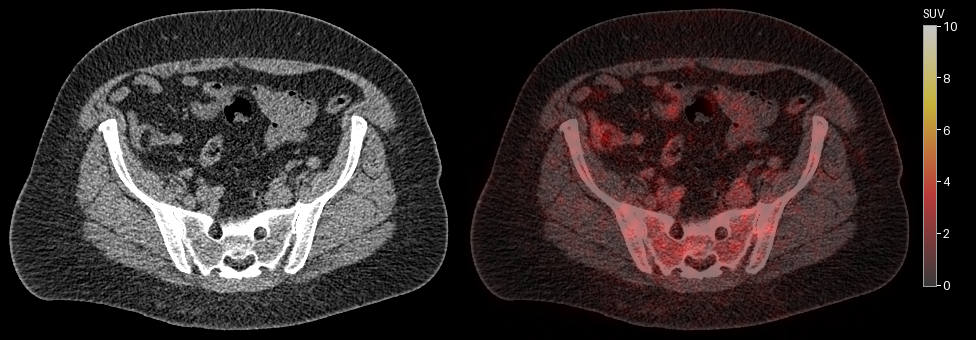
[18F]FDG PET/CT, axial view; left: CT; right: fused PET/CT.
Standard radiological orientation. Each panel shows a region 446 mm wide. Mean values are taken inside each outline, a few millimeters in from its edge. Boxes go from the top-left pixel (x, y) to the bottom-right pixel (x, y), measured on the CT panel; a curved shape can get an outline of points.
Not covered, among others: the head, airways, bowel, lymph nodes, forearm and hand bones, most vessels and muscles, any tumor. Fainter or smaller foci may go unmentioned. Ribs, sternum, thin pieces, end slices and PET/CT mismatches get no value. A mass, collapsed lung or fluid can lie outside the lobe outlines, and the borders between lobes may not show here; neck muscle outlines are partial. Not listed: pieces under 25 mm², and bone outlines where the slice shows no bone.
Pelvic level.
Outlined structures:
Left iliac artery: (307, 157) to (319, 168)
Right iliac artery: (185, 195) to (192, 201)
Left iliac vein: (276, 186) to (292, 202); SUVmean 1.9
Right iliac vein: (196, 187) to (209, 199)
Left deep back muscles: (250, 274) to (277, 287)
Right deep back muscles: (203, 274) to (236, 290); SUVmean 1.1
Left gluteus maximus: outline (380, 228) (388, 228) (390, 236) (376, 250) (350, 264) (329, 268) (313, 276) (304, 274) (318, 258); SUVmean 0.5
Right gluteus maximus: outline (84, 223) (99, 226) (133, 248) (168, 263) (179, 279) (166, 281) (143, 268) (109, 256) (87, 239); SUVmean 0.6
Left gluteus medius: (315, 138) to (391, 248); SUVmean 0.7
Right gluteus medius: (78, 154) to (163, 251); SUVmean 0.7
Right gluteus minimus: outline (100, 143) (105, 148) (112, 168) (128, 193) (110, 180) (101, 156)
Left iliopsoas: outline (343, 121) (351, 137) (350, 156) (345, 168) (330, 187) (311, 199) (301, 199) (295, 177) (304, 171) (317, 174) (327, 167) (337, 150); SUVmean 0.8
Right iliopsoas: (124, 149) to (183, 202); SUVmean 0.8
Left ilium: outline (352, 115) (359, 115) (366, 123) (356, 167) (345, 184) (323, 205) (302, 267) (289, 273) (284, 269) (297, 242) (295, 223) (300, 205) (311, 203) (333, 188) (346, 168) (352, 148); SUVmean 1.8
Right ilium: outline (109, 118) (116, 120) (123, 162) (134, 184) (155, 200) (176, 208) (173, 214) (182, 228) (180, 241) (189, 273) (181, 271) (170, 256) (152, 209) (124, 184) (113, 165) (100, 130) (101, 123); SUVmean 1.8
Sacrum: (175, 206) to (299, 290); SUVmean 2.3